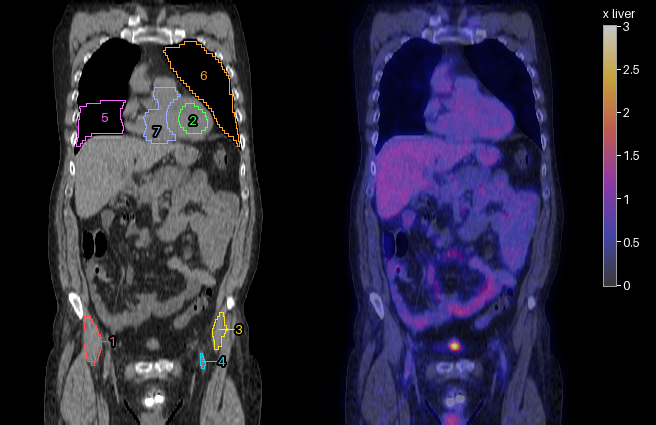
18F-FDG PET/CT, coronal view; CT on the left, PET fused with CT on the right.
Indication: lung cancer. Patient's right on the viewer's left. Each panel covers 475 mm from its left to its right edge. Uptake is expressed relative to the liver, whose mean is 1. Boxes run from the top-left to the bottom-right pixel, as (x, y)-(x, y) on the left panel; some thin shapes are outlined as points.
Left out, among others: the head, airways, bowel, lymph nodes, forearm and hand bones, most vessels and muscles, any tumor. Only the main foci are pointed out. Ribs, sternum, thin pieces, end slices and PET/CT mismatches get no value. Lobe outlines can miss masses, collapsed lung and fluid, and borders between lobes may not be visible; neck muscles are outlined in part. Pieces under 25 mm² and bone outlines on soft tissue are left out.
The plane lies in the front part of the trunk.
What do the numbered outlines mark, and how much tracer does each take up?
1: right iliopsoas muscle, about 0.4 x liver
2: left ventricle, about 0.8 x liver
3: left iliopsoas muscle, about 0.3 x liver
4: left femoral artery
5: middle lobe of the right lung, about 0.2 x liver
6: upper lobe of the left lung, about 0.2 x liver
7: right ventricle, about 0.8 x liver
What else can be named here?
Bladder: (147, 341)-(158, 349)
Liver: (75, 137)-(180, 218); here 1.0 times the whole liver's mean
Upper lobe of the right lung: (78, 41)-(139, 105); about 0.2 x liver
Pancreas: (136, 166)-(188, 202); about 0.6 x liver
Stomach with its contents: (175, 147)-(197, 165); about 0.9 x liver
Heart muscle: (167, 97)-(213, 140); about 0.9 x liver
Right atrium: (121, 97)-(145, 136); about 0.7 x liver
Aorta: (129, 66)-(147, 93)
Right femoral artery: (104, 350)-(109, 374)
Portal or splenic vein: (153, 184)-(166, 193)
Pulmonary artery: (153, 78)-(174, 86); about 0.7 x liver
Left pubic bone near the pubic tubercle: (156, 362)-(172, 371)
Left iliac bone: (227, 297)-(233, 308)
Right iliac bone: (69, 294)-(82, 318); about 0.4 x liver
Right pubic bone near the pubic tubercle: (135, 362)-(151, 371)
Right clavicle: (129, 19)-(138, 24)
Sternum: (132, 28)-(172, 43)
Right ribs: (100, 37)-(105, 43) and (84, 53)-(90, 61) and (75, 72)-(80, 80) and (72, 91)-(77, 99) and (72, 112)-(77, 121) and (71, 134)-(76, 146) and (69, 162)-(74, 174)
Left ribs: (199, 37)-(204, 43) and (215, 53)-(221, 58) and (226, 66)-(232, 77) and (232, 91)-(237, 99) and (236, 109)-(241, 121) and (240, 134)-(244, 149) and (241, 166)-(244, 174)